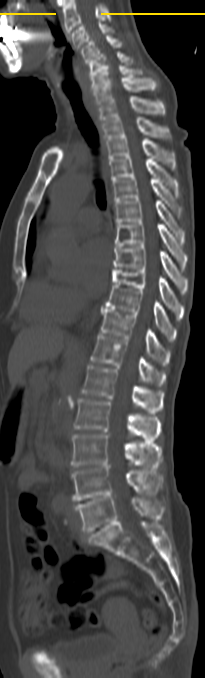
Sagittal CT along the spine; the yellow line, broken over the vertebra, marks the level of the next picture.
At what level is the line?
The line crosses the C2 vertebral body.
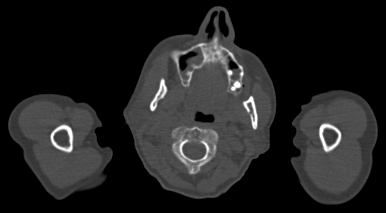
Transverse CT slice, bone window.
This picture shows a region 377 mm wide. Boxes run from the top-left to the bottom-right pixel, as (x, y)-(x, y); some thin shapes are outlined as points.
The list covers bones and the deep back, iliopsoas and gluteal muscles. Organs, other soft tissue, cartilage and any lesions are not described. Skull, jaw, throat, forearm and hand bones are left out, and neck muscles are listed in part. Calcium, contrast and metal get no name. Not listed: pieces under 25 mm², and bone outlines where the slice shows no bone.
The C2 vertebra is at (173, 127)-(218, 174). The left humerus is at (319, 123)-(341, 153). The right humerus is at (50, 124)-(73, 153).